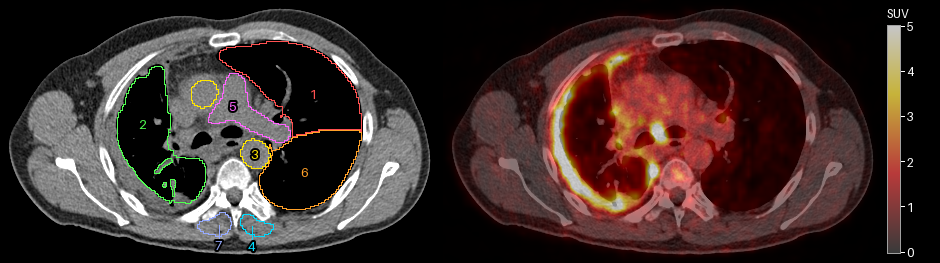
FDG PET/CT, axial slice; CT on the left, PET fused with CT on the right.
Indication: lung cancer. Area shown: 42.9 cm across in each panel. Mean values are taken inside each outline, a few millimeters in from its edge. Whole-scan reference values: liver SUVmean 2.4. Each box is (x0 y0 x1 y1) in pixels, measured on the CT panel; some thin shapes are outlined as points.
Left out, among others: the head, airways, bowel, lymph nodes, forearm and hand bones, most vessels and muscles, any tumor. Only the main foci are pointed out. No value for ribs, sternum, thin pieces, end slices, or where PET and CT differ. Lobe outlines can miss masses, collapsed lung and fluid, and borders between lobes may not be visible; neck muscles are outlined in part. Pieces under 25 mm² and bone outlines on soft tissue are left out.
Thoracic level.
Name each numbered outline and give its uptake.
1: left upper lobe, SUVmean 0.5, well below the liver
2: right upper lobe, SUVmean 0.9, well below the liver
3: aorta, SUVmean 1.6, below the liver
4: left deep back muscles, SUVmean 0.7
5: pulmonary artery, SUVmean 1.6, below the liver
6: left lower lobe, SUVmean 0.6, well below the liver
7: right deep back muscles, SUVmean 0.6
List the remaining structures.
Left scapula: outline 388,162 396,163 398,165 396,170 382,180 377,192 365,207 339,228 339,224 353,216 374,193 383,167
Right scapula: outline 57,158 71,159 85,189 102,205 127,222 120,224 111,212 89,197 77,177 70,170 57,165
Sternum: (210 32 239 46)
Vertebrae (parts of two levels): (217 158 250 188) and outline 245,189 247,189 247,196 264,209 268,215 267,219 260,219 247,206 240,205 240,201 243,199 243,190 and (217 194 230 205) and (231 209 241 225) and (203 209 216 219); SUVmean 1.3
Right ribs: outline 153,53 124,84 106,114 106,107 118,84 135,65 and (100 149 115 181) and outline 213,187 218,192 213,202 194,221 184,219 186,215 207,201 and (121 191 146 213)
Left ribs: (279 33 292 41) and (332 55 356 84) and (363 113 371 142) and outline 354,172 357,176 347,193 324,213 312,216 322,212 332,203 332,198 and (250 184 276 215)
Focal uptake in the chest, right of the midline, next to the right upper lobe and the spine, at (203 160 216 186): peak above SUV 5, the top of the scale. There is a focus of increased uptake in the chest, right of the midline, next to the pulmonary artery (peak above SUV 5, the top of the scale), at (207 123 224 143). An area of increased uptake lies in the chest, right of the midline, next to the right upper lobe, covering (109 87 184 211); peak above SUV 5, the top of the scale. There is a focus of increased uptake in the chest, right of the midline, next to the right upper lobe (peak above SUV 5, the top of the scale), at (163 54 184 69). Focal uptake in the chest, right of the midline, next to the right upper lobe, at (168 107 175 115): peak SUV 4.4 in this picture. A focus of increased uptake lies in the chest, right of the midline, next to the right upper lobe, at (174 138 178 146); peak SUV 4.2 in this picture.